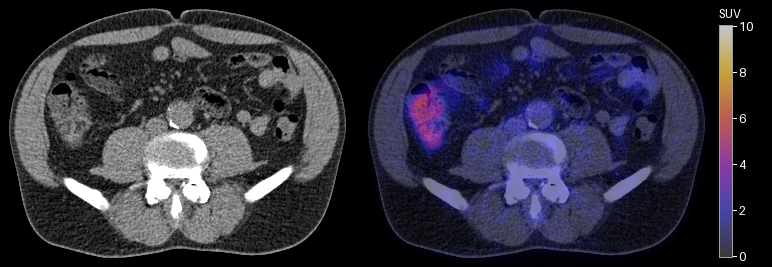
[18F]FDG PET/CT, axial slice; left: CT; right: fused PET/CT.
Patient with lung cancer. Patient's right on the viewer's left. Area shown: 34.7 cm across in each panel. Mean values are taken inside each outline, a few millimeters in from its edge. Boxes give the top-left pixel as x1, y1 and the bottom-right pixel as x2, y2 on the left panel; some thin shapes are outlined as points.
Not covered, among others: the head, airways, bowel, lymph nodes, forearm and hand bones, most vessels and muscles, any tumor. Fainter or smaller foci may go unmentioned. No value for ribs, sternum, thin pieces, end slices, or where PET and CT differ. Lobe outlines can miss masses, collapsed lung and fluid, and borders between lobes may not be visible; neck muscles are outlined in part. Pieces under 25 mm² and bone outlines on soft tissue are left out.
Lower abdomen, at the iliac crests.
| Structure | Location | Uptake |
|---|---|---|
| aorta | x1=168 y1=102 x2=193 y2=127 | mean SUV 1.7 |
| IVC | x1=146 y1=118 x2=165 y2=134 | mean SUV 2.0 |
| left paraspinal muscles | x1=183 y1=190 x2=242 y2=240 | mean SUV 0.8 |
| right paraspinal muscles | x1=114 y1=196 x2=169 y2=241 | mean SUV 0.7 |
| left psoas muscle | x1=205 y1=125 x2=250 y2=174 | mean SUV 0.9 |
| right psoas muscle | x1=100 y1=128 x2=145 y2=180 | mean SUV 0.9 |
| left iliac bone | outline 288,165 292,165 292,171 281,183 256,200 246,200 245,193 254,185 | mean SUV 1.2 |
| right iliac bone | outline 63,178 73,179 101,193 109,208 103,211 83,200 63,183 | mean SUV 1.1 |
| vertebrae (parts of two levels) | x1=174 y1=133 x2=205 y2=158 and outline 153,162 176,168 198,167 199,178 209,195 205,201 200,201 199,187 190,183 189,177 165,177 162,179 164,184 156,188 150,203 146,195 153,173 148,164 and x1=130 y1=184 x2=141 y2=189 and x1=157 y1=185 x2=169 y2=198 and x1=183 y1=185 x2=198 y2=200 and x1=173 y1=196 x2=179 y2=215 | mean SUV 1.2 |
There is also increased uptake at x1=53 y1=92 x2=78 y2=142 (SUV up to 5.8 here), outside the named organs.